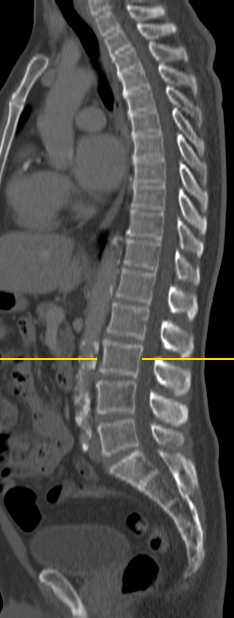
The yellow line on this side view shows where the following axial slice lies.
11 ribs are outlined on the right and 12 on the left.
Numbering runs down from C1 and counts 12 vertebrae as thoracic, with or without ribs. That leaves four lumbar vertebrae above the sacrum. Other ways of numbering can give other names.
The line runs through the body of L2.
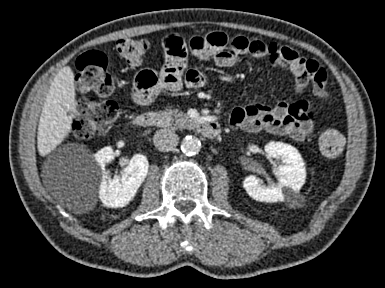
Axial CT, soft-tissue window.
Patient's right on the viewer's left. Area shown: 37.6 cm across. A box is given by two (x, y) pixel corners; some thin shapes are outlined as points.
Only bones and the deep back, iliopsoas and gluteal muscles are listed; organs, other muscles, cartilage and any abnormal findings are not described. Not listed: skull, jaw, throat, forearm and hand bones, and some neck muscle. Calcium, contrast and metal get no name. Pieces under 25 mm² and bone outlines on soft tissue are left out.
| Structure | Location |
|---|---|
| L2 vertebra | (136, 162)-(229, 227) |
| left deep back muscles | (196, 219)-(260, 263) |
| right deep back muscles | (113, 222)-(181, 263) |
| left psoas | (210, 167)-(228, 204) |
| right psoas | (142, 167)-(157, 207) |